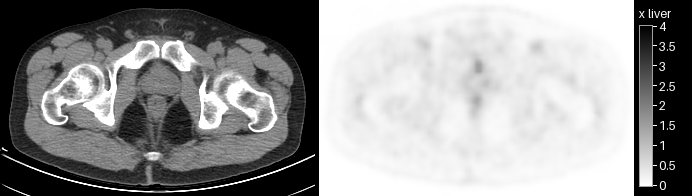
[18F]FDG PET/CT, axial slice; left: CT; right: PET, darker meaning more uptake.
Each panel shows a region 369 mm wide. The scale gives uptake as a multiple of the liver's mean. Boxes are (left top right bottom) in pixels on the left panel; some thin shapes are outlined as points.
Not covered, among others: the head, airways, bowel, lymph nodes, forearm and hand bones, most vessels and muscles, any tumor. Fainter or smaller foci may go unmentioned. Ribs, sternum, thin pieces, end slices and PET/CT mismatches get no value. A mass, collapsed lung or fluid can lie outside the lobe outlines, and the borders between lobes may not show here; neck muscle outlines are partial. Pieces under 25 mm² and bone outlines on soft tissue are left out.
The slice passes through the pelvis.
[{"structure": "left femoral artery", "location": "(217 44 222 52)"}, {"structure": "right femoral artery", "location": "(97 39 103 46)"}, {"structure": "left femoral vein", "location": "(207 43 216 54)"}, {"structure": "right femoral vein", "location": "(103 41 112 51)"}, {"structure": "left gluteus maximus", "location": "(168 131 282 170)", "uptake": "about 0.2 x liver"}, {"structure": "right gluteus maximus", "location": "(29 120 135 169)", "uptake": "about 0.2 x liver"}, {"structure": "right gluteus medius", "location": "(30 87 39 103)"}, {"structure": "left iliopsoas muscle", "location": "(223 48 255 82)", "uptake": "about 0.3 x liver"}, {"structure": "right iliopsoas muscle", "location": "(67 42 95 58)", "uptake": "about 0.3 x liver"}, {"structure": "left acetabulum and ischium", "location": "(199 77 226 129)", "uptake": "about 0.4 x liver"}, {"structure": "left pubis", "location": "(162 41 194 70)", "uptake": "about 0.4 x liver"}, {"structure": "right acetabulum, ischium and pubis", "location": "outline 142,41 153,42 158,48 158,54 137,68 122,65 118,68 112,101 114,121 112,125 107,125 96,118 84,104 110,89 108,66 127,55", "uptake": "about 0.4 x liver"}, {"structure": "coccyx or lowest sacrum", "location": "(148 152 159 159)"}, {"structure": "left femur", "location": "(213 71 276 131)", "uptake": "about 0.1 x liver"}, {"structure": "right femur", "location": "(41 63 104 124)", "uptake": "about 0.2 x liver"}]